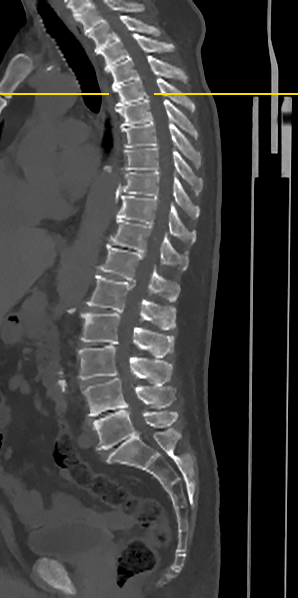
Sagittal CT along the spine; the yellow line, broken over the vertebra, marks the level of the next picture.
The slice is at T5.
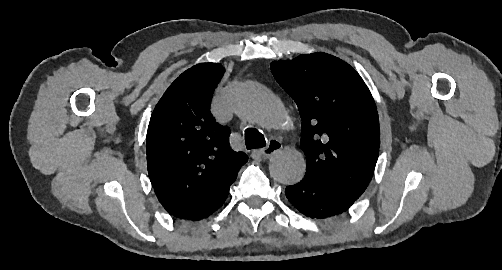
Axial CT, soft-tissue window.
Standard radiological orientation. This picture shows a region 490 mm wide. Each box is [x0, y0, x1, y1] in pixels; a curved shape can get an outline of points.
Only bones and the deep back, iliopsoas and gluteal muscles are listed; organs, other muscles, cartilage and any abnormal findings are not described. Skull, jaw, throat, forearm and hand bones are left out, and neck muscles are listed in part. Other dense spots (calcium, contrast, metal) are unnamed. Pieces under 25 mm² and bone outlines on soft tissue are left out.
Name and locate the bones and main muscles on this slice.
On this slice:
T5 vertebra: [236, 165, 272, 197] and outline 238,206 254,211 256,209 261,211 271,206 273,208 260,218 257,230 254,230 250,218 241,213
Part of T6: [276, 214, 287, 225] and [262, 202, 272, 208] and [239, 203, 247, 207]
Left 3rd rib: [355, 63, 380, 100]
Left 4th rib: [375, 154, 386, 182]
Left 5th rib: [348, 200, 367, 222]
Left 6th rib: outline 277,189 281,192 279,198 315,228 295,227 291,224 282,208 272,201 271,196
Right 2nd rib: [196, 54, 207, 62]
Right 3rd rib: [137, 108, 149, 145]
Right 4th rib: [141, 174, 150, 194]
Right 5th rib: [156, 212, 172, 230]
Right 6th rib: outline 232,186 239,196 238,202 222,220 218,230 205,230 203,228 205,223 213,219 228,204 231,199 229,190
Sternum: [241, 36, 274, 59]
Left humerus: [432, 71, 456, 99]
Right humerus: [70, 87, 95, 115]
Left scapula: outline 411,173 419,173 422,176 419,185 407,194 399,215 382,232 377,232 378,226 387,225 397,215 403,199 406,179
Right scapula: outline 110,182 118,183 121,188 125,213 130,221 143,234 152,236 153,241 137,233 126,218 118,199 106,195 103,186
Left deep back muscles: [261, 217, 295, 237]
Right deep back muscles: [221, 215, 250, 237]